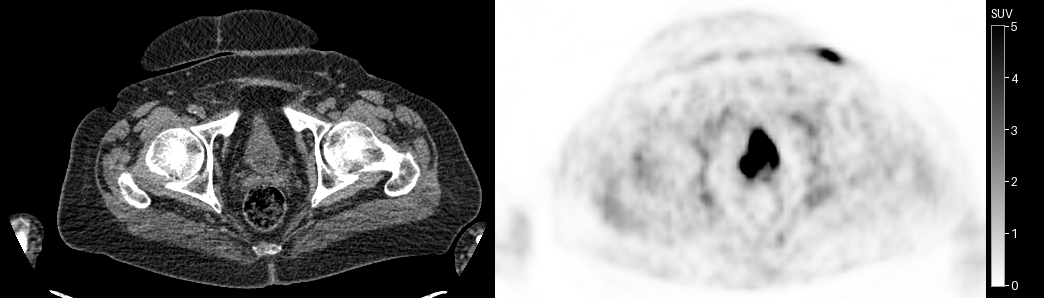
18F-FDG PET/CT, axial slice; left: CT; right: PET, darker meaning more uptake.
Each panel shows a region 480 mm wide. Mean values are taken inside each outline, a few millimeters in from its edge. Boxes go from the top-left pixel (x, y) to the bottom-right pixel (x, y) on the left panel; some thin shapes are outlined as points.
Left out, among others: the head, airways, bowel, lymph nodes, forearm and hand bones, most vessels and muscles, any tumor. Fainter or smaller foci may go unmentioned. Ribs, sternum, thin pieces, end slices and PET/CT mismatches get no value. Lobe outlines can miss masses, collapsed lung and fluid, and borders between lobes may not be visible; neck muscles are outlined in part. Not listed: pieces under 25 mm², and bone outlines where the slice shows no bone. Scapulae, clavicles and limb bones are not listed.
The slice passes through the pelvis.
Anatomy and uptake:
Left iliac or femoral artery: (327, 98) to (335, 108)
Right iliac or femoral artery: (187, 104) to (196, 112)
Left iliac or femoral vein: (316, 103) to (327, 112)
Right iliac or femoral vein: (196, 107) to (206, 117)
Left gluteus maximus: (296, 192) to (433, 252); SUVmean 0.7
Right gluteus maximus: (116, 206) to (241, 262); SUVmean 0.9
Right gluteus medius: (105, 167) to (119, 189)
Left iliopsoas: (345, 101) to (387, 137); SUVmean 0.9
Right iliopsoas: (147, 107) to (186, 123); SUVmean 0.9
Left hip bone: outline (285, 106) (330, 123) (330, 128) (320, 138) (320, 151) (338, 168) (357, 175) (357, 179) (347, 187) (329, 194) (314, 207) (311, 200) (318, 185) (314, 135) (308, 128) (298, 131) (292, 127) (281, 108); SUVmean 1.7
Right hip bone: outline (232, 111) (239, 111) (233, 130) (227, 136) (215, 139) (211, 149) (211, 190) (219, 203) (219, 210) (215, 211) (208, 203) (166, 186) (172, 180) (187, 177) (199, 165) (202, 143) (195, 139) (189, 128) (214, 122); SUVmean 1.5
Coccyx or lowest sacrum: (255, 244) to (280, 254)
Further areas of uptake in the abdomen or pelvis: (245, 129) to (283, 178) and (325, 50) to (344, 61); brightest of these: peak above SUV 5, the top of the scale.